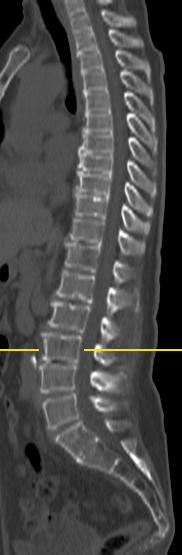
Sagittal CT along the spine; the yellow line, broken over the vertebra, marks the level of the next picture.
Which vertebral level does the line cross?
The slice is at L3.
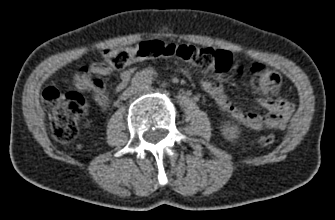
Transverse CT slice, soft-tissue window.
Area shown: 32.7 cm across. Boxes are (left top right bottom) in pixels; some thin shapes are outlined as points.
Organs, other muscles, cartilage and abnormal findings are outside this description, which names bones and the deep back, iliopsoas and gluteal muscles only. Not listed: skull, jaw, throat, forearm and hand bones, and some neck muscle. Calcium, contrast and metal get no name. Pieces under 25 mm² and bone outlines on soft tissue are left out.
[{"structure": "L3 vertebra", "location": "outline 156,93 164,94 173,105 173,126 184,136 170,146 162,147 161,163 166,183 160,183 156,157 149,149 128,150 116,155 131,138 128,126 131,104 139,97"}, {"structure": "left deep back muscles", "location": "(168 145 229 193)"}, {"structure": "right deep back muscles", "location": "(94 157 156 193)"}, {"structure": "left psoas", "location": "(180 97 210 136)"}, {"structure": "right psoas", "location": "(107 108 126 146)"}]